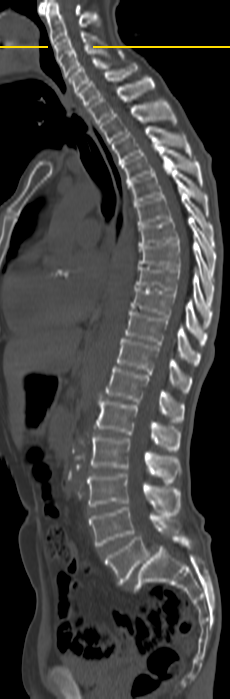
Sagittal CT along the spine; the yellow line, broken over the vertebra, marks the level of the next picture.
The slice is at C3.
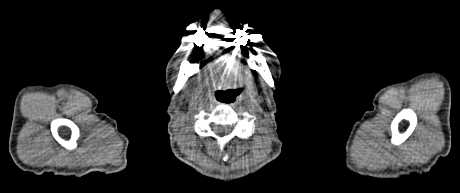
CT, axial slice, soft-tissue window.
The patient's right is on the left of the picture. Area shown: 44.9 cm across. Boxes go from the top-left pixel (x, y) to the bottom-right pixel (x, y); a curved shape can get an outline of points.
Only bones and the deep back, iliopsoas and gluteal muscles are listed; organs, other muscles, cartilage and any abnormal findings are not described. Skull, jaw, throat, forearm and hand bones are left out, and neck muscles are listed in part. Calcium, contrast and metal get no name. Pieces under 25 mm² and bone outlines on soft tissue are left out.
The C3 vertebra is at (195, 105) to (237, 135) and (243, 113) to (252, 119). The part of C4 is at outline (250, 117) (252, 117) (254, 126) (252, 132) (248, 136) (233, 135) (222, 146) (222, 149) (218, 144) (218, 139) (210, 135) (228, 136) (241, 120). The left humerus is at (391, 108) to (416, 144). Right humerus at (51, 118) to (78, 149).